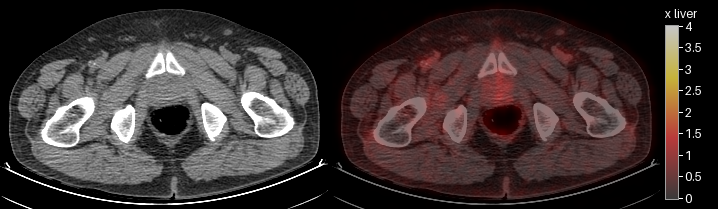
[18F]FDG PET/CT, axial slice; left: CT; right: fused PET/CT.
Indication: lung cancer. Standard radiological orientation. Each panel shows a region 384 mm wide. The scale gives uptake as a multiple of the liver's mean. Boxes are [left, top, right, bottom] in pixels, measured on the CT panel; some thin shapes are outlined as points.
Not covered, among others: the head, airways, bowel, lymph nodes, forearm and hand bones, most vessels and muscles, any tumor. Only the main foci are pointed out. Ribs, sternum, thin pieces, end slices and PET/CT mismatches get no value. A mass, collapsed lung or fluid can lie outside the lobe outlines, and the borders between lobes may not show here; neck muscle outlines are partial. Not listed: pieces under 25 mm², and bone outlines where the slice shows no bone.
The slice passes through the pelvis.
Structures:
Left gluteus maximus: [186, 139, 298, 179]; mean uptake 0.3 times the liver's
Right gluteus maximus: [42, 146, 158, 182]; mean uptake 0.3 times the liver's
Left iliopsoas: [246, 66, 265, 89]; mean uptake 0.3 times the liver's
Right iliopsoas: [62, 73, 82, 95]; mean uptake 0.4 times the liver's
Left ischium: [202, 103, 225, 139]; mean uptake 0.3 times the liver's
Left pubic body: [166, 52, 184, 74]
Right ischium: [111, 106, 134, 142]; mean uptake 0.4 times the liver's
Right pubic body: [146, 52, 164, 77]
Left femur: [241, 92, 292, 137]; mean uptake 0.2 times the liver's
Right femur: [42, 97, 95, 146]; mean uptake 0.3 times the liver's